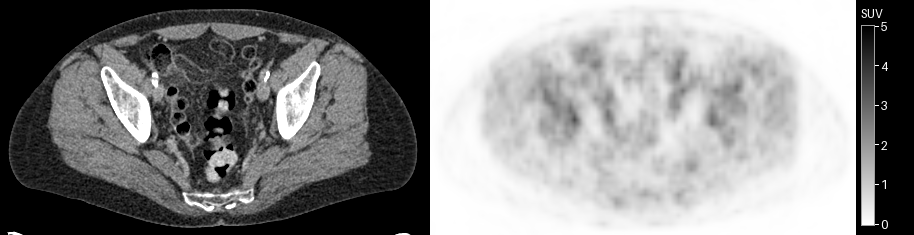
PET/CT with FDG, axial view; CT on the left, PET in inverted gray scale on the right.
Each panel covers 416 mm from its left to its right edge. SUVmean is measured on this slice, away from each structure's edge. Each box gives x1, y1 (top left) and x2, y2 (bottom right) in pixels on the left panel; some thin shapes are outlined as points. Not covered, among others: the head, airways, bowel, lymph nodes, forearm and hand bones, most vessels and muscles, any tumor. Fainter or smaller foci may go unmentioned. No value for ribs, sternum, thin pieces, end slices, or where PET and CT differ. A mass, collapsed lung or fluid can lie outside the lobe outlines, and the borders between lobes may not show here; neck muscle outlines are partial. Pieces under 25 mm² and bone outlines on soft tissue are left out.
The slice passes through the pelvis.
Left external iliac artery at x1=259 y1=67 x2=269 y2=79. The right external iliac artery is at x1=152 y1=72 x2=157 y2=85. Left external iliac vein: x1=256 y1=78 x2=269 y2=99. The right iliac vein is at x1=153 y1=84 x2=163 y2=100. Left gluteus maximus, x1=256 y1=127 x2=368 y2=205, SUVmean 0.8. Right gluteus maximus outline 58,131 98,141 113,151 148,164 171,183 182,205 166,207 142,191 75,167 59,150: SUVmean 0.7. Left gluteus medius, x1=296 y1=58 x2=363 y2=146, SUVmean 1.3. Right gluteus medius x1=52 y1=71 x2=101 y2=136: SUVmean 1.0. The left gluteus minimus is at outline 327,60 334,60 335,64 328,103 317,123 304,130 320,93 321,75, SUVmean 1.3. Right gluteus minimus, outline 87,63 94,66 101,96 125,127 126,134 107,125 87,103 82,90 82,67, SUVmean 1.1. Left iliopsoas x1=270 y1=43 x2=319 y2=88: SUVmean 1.0. The right iliopsoas is at x1=101 y1=49 x2=151 y2=94, SUVmean 1.2. Left ilium, x1=276 y1=61 x2=320 y2=139, SUVmean 1.9. Right ilium, x1=101 y1=66 x2=149 y2=142, SUVmean 2.1. Sacrum x1=183 y1=189 x2=252 y2=210: SUVmean 1.0.